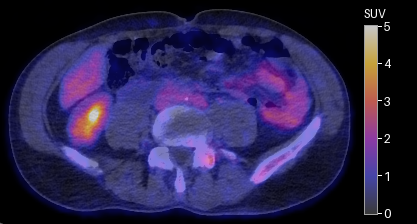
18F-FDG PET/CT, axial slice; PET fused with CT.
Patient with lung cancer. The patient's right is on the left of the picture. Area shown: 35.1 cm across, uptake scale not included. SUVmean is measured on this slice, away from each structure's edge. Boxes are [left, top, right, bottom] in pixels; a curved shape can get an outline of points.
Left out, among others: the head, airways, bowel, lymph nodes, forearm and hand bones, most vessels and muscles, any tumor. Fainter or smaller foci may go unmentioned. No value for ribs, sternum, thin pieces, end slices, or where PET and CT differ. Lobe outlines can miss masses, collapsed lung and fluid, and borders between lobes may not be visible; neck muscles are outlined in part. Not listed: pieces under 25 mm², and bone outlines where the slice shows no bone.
Lower abdomen, at the iliac crests.
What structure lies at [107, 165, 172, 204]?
Right paraspinal muscles, mean SUV 0.6.
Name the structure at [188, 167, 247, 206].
Left paraspinal muscles, mean SUV 0.7.
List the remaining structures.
Left common iliac artery: [192, 94, 205, 106]
Right psoas muscle: [105, 101, 149, 147]; mean SUV 0.6
Left psoas muscle: [209, 100, 254, 145]; mean SUV 0.6
Left iliac bone: outline 316,117 320,119 317,130 296,154 262,181 253,182 251,177 256,168 290,145; mean SUV 1.5
Liver: [59, 43, 108, 109]; mean SUV 1.8
Right iliac bone: [62, 147, 96, 168]
Right kidney: [66, 94, 110, 146]
Vertebrae (parts of two levels): outline 175,107 185,110 177,112 163,126 158,135 154,134 153,127 157,116 161,112 and outline 188,136 204,137 204,143 214,151 211,167 195,154 195,146 167,142 and [148, 147, 166, 165] and [222, 151, 235, 158] and [155, 154, 171, 168] and [194, 157, 204, 166] and [175, 169, 184, 191]; mean SUV 1.6
Right common iliac artery: [181, 90, 190, 100]
On PET there is increased uptake at [88, 107, 99, 124], in or next to the right kidney (peak above the display maximum of SUV 5).